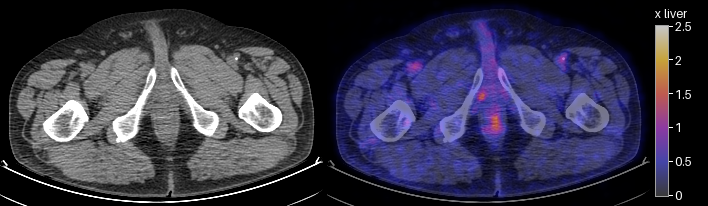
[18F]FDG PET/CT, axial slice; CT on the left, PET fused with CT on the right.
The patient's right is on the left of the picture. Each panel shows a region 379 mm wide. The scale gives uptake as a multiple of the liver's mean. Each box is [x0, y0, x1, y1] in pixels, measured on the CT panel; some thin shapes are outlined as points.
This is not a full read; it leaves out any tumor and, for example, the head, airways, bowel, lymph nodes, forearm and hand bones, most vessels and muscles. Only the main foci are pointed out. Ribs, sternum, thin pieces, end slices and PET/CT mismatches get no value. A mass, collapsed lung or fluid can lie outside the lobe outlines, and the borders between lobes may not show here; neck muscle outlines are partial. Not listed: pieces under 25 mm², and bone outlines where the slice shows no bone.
The slice passes through the pelvis.
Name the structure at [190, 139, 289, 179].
Left gluteus maximus, mean uptake 0.3 times the liver's.
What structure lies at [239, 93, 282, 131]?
Left femur, mean uptake 0.3 times the liver's.
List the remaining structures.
Right gluteus maximus: [46, 143, 151, 181]; mean uptake 0.3 times the liver's
Right inferior pubic (ischiopubic) ramus and ischium: outline 151,69 155,71 155,78 140,110 136,132 125,141 117,141 113,121 135,105; mean uptake 0.4 times the liver's
Right iliopsoas: [63, 82, 78, 99]
Left inferior pubic (ischiopubic) ramus and ischium: outline 171,68 176,70 183,86 196,103 217,116 217,125 212,134 206,135 195,127 193,115 171,78; mean uptake 0.3 times the liver's
Right femur: [43, 100, 87, 141]; mean uptake 0.4 times the liver's
Left iliopsoas: [247, 76, 260, 92]